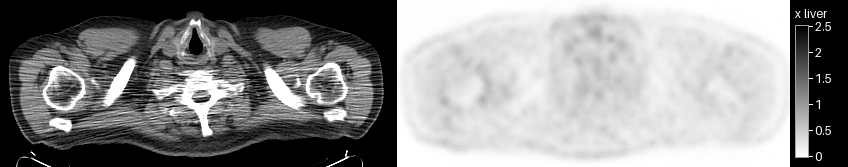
18F-FDG PET/CT, transverse slice; left: CT; right: PET, darker meaning more uptake.
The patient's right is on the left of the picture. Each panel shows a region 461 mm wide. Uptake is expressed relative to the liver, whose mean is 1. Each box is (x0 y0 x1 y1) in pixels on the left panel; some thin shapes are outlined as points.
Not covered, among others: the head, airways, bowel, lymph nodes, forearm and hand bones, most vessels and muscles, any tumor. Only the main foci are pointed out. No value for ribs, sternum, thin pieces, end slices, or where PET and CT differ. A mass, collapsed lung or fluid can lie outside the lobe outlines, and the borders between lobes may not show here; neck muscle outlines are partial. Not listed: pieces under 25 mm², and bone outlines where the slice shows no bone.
Level of the thoracic inlet.
Outlined structures:
- Left thyroid lobe: (211 41 214 54)
- Right thyroid lobe: (174 38 180 57)
- Left deep back muscles: (210 103 228 129); mean uptake 0.3 times the liver's
- Right deep back muscles: (174 108 196 131); mean uptake 0.4 times the liver's
- Left clavicle: (267 70 306 108); mean uptake 0.2 times the liver's
- Right clavicle: outline 129,61 133,65 120,93 109,105 96,103 110,89
- Left humerus: (306 62 347 105); mean uptake 0.3 times the liver's
- Right humerus: (43 66 84 110); mean uptake 0.3 times the liver's
- Left scapula: (325 105 344 119)
- Right scapula: (50 117 70 130)
- Vertebrae (parts of three levels): (184 71 211 80) and outline 211,82 217,89 230,89 235,94 218,98 208,108 205,118 211,132 204,135 195,110 177,101 175,97 182,94 188,84 and (170 108 179 115)
- Right rib: (153 85 180 98)
- Left rib: (216 80 243 89)